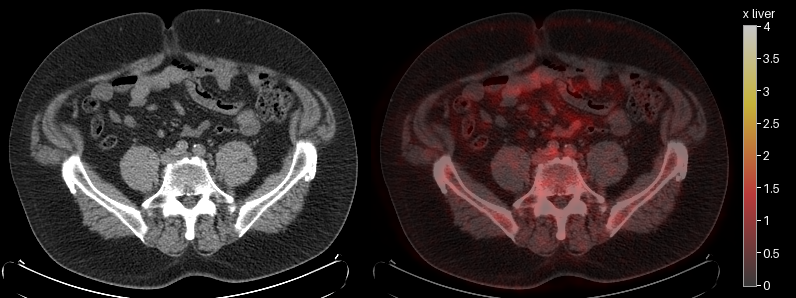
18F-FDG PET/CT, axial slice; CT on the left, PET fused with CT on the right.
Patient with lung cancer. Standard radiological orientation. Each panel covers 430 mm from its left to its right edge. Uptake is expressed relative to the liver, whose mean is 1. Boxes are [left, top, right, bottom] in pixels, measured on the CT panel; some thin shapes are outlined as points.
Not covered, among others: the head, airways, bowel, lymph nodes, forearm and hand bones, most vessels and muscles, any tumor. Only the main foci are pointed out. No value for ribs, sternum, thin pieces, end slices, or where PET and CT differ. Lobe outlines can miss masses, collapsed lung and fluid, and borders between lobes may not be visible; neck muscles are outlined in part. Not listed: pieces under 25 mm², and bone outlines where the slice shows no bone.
Level of the iliac crests.
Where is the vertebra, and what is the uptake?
Outline 179,162 197,162 203,165 216,187 232,199 228,202 209,195 206,204 210,213 199,213 196,216 191,239 186,237 184,217 180,213 168,214 171,207 168,203 162,206 143,205 161,188 168,169; about 0.8 x liver.
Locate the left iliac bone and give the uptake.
Outline 299,141 311,144 315,150 313,177 300,178 239,235 235,225 241,208 282,183 291,169; about 0.6 x liver.
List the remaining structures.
Right psoas muscle: [122, 148, 158, 190]; about 0.3 x liver
Right iliacus muscle: outline 89,171 120,192 125,199 117,200 102,192 92,182
Left psoas muscle: [215, 142, 253, 185]; about 0.3 x liver
Right common iliac artery: [175, 140, 187, 152]
Left common iliac artery: [192, 144, 205, 155]
Right common iliac vein: [160, 151, 175, 163]
Right iliac bone: outline 72,155 78,156 88,179 99,192 138,212 146,227 143,240 116,215 79,188 71,191 64,179 62,165; about 0.7 x liver
Left common iliac vein: [177, 153, 186, 156]
Right gluteus medius: [76, 197, 127, 236]; about 0.3 x liver
Left gluteus medius: [254, 181, 308, 232]; about 0.3 x liver
Left iliacus muscle: outline 290,149 291,164 284,177 270,189 253,196 252,193 280,168
Left paraspinal muscles: [197, 218, 232, 250]; about 0.4 x liver
Right paraspinal muscles: [149, 217, 184, 252]; about 0.4 x liver